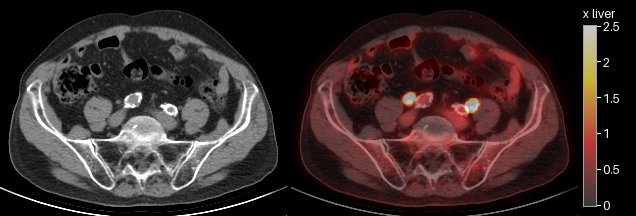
18F-FDG PET/CT, axial view; CT on the left, PET fused with CT on the right.
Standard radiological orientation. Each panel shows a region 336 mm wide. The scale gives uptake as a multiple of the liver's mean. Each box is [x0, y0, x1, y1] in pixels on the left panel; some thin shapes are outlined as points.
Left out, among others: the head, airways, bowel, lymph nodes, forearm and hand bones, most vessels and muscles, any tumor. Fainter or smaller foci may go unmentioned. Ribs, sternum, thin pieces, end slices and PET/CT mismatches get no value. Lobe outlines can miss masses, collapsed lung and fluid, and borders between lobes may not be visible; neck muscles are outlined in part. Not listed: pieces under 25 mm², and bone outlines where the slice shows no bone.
The slice passes through the pelvis.
| Structure | Location | Uptake |
|---|---|---|
| left iliac artery | [161, 104, 177, 115] | - |
| right iliac artery | [124, 92, 141, 107] | - |
| left iliac vein | [152, 110, 176, 129] | - |
| right iliac vein | [109, 111, 124, 126] | - |
| left deep back muscles | [146, 177, 169, 196] | mean uptake 0.3 times the liver's |
| right deep back muscles | [115, 178, 136, 195] | mean uptake 0.3 times the liver's |
| left gluteus maximus | [196, 173, 224, 187] | - |
| right gluteus maximus | [51, 168, 90, 189] | - |
| left gluteus medius | outline 258,110 265,119 261,137 237,160 212,173 201,174 203,165 215,151 252,125 | mean uptake 0.3 times the liver's |
| right gluteus medius | outline 23,113 75,156 83,167 82,172 75,173 65,168 32,143 25,136 20,124 | mean uptake 0.3 times the liver's |
| left psoas | [182, 100, 207, 131] | mean uptake 0.3 times the liver's |
| left iliacus | outline 240,103 240,117 234,126 215,138 201,139 221,121 231,123 | - |
| right psoas | [85, 98, 111, 128] | mean uptake 0.3 times the liver's |
| right iliacus | [69, 128, 88, 138] and [45, 106, 60, 129] | - |
| left ilium | outline 248,82 254,84 258,91 251,104 247,125 209,152 189,184 180,189 173,188 171,182 176,171 190,153 194,142 217,140 240,120 244,84 | mean uptake 0.5 times the liver's |
| right ilium | outline 36,80 40,83 41,102 50,124 69,139 90,140 93,151 113,182 110,189 96,183 77,154 37,120 27,92 28,86 | mean uptake 0.4 times the liver's |
| sacrum | [92, 129, 192, 183] | mean uptake 0.4 times the liver's |
| vertebra | [131, 117, 158, 124] | - |
There is increased uptake outside the named organs at [112, 92, 124, 103] (peak above 2.5 times the liver's mean, the top of the scale). Uptake is also increased at [174, 98, 186, 111] (peak above 2.5 times the liver's mean, the top of the scale).